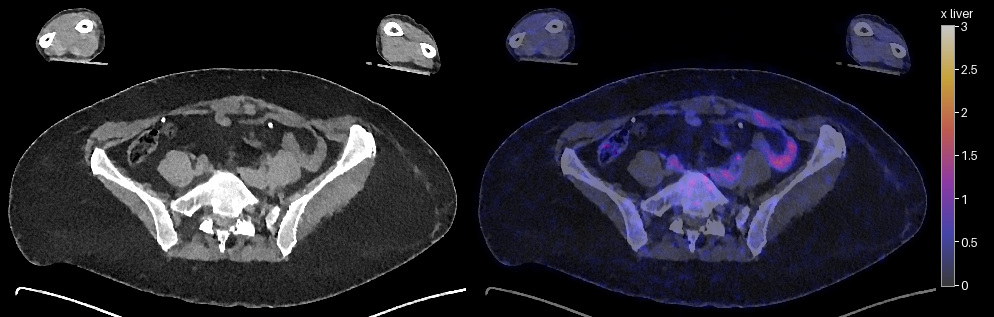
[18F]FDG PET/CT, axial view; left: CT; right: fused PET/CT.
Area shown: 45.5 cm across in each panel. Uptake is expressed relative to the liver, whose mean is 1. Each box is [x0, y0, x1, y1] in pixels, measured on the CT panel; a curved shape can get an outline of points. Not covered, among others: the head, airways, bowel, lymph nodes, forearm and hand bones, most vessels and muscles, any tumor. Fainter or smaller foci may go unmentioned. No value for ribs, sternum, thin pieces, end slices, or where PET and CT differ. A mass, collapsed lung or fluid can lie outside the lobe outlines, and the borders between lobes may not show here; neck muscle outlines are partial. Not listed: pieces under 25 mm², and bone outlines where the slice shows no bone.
Pelvis.
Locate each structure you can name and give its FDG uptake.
The right iliac artery is at [196, 155, 207, 165]. The left iliac vein is at [239, 168, 267, 188], mean uptake 0.7 times the liver's. The right iliac vein is at [194, 166, 204, 176]. The left deep back muscles are at [230, 237, 275, 260], mean uptake 0.2 times the liver's. Right deep back muscles [178, 229, 217, 259]: mean uptake 0.2 times the liver's. Left gluteus medius outline 364,160 369,161 369,173 360,190 309,234 301,236 299,223 308,203 328,184: mean uptake 0.1 times the liver's. Right gluteus medius, outline 104,180 112,181 140,198 152,217 152,230 148,230 132,210 105,188, mean uptake 0.2 times the liver's. The left psoas is at [265, 154, 298, 187], mean uptake 0.2 times the liver's. The left iliacus is at [290, 164, 334, 199]. The right psoas is at [159, 152, 192, 183], mean uptake 0.2 times the liver's. Right iliacus: [134, 180, 161, 196]. Left ilium outline 352,123 359,123 373,133 376,143 373,155 332,179 305,203 294,229 296,242 290,253 283,256 277,237 289,206 313,191 337,167 348,146: mean uptake 0.3 times the liver's. Right ilium outline 94,147 104,150 105,156 123,177 162,203 176,233 176,242 170,248 163,250 157,242 153,214 141,198 112,179 91,172 90,157: mean uptake 0.4 times the liver's. Sacrum at [168, 196, 187, 215] and [266, 206, 281, 228]. Vertebra [185, 173, 256, 216] and [200, 217, 211, 232] and [239, 222, 250, 235] and [219, 231, 227, 251]: mean uptake 0.6 times the liver's.